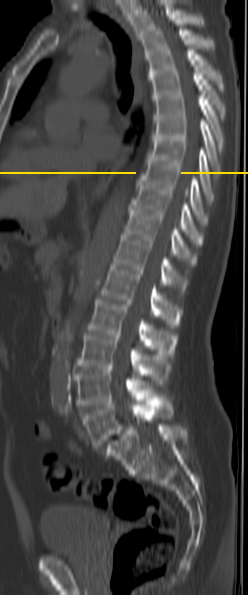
The yellow line on this side view shows where the following axial slice lies.
The slice is at T9.
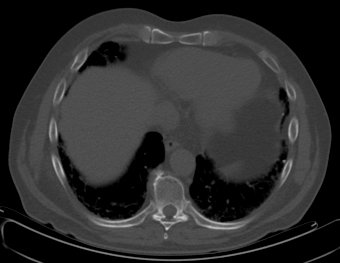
CT, axial slice, bone window.
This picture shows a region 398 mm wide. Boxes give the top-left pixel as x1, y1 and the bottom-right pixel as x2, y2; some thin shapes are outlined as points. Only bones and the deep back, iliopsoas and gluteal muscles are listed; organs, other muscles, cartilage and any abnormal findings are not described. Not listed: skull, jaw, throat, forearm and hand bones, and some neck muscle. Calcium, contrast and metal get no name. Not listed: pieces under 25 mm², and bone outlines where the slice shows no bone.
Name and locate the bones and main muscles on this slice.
Part of T8 at x1=156 y1=219 x2=184 y2=229. T9: x1=153 y1=173 x2=187 y2=219. Left rib 5 at x1=262 y1=56 x2=279 y2=72. The left rib 6 is at x1=286 y1=83 x2=295 y2=100. Left rib 7: x1=288 y1=118 x2=297 y2=142. Left rib 8 at x1=279 y1=160 x2=292 y2=186. Left rib 9 at outline 186,201 200,215 214,222 237,223 250,220 237,228 206,227 197,223 185,210. The right rib 5 is at x1=70 y1=50 x2=86 y2=71. The right rib 6 is at x1=53 y1=81 x2=64 y2=104. The right rib 7 is at x1=49 y1=119 x2=57 y2=141. Right rib 8: x1=52 y1=156 x2=64 y2=187. Right rib 9 at outline 151,202 153,210 141,222 130,226 103,226 92,220 97,218 112,222 123,221 142,212. Sternum at x1=150 y1=28 x2=201 y2=44. Left paraspinal muscles at x1=171 y1=224 x2=210 y2=241. Right paraspinal muscles: x1=129 y1=223 x2=162 y2=240.